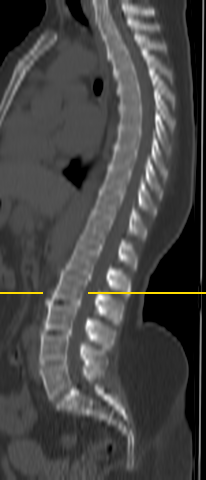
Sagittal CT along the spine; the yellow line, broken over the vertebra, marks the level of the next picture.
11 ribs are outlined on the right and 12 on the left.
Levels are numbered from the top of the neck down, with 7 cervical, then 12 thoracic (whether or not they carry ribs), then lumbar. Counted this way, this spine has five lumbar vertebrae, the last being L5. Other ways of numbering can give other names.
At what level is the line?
The line crosses the L2 vertebral body.
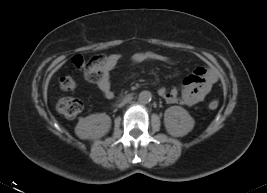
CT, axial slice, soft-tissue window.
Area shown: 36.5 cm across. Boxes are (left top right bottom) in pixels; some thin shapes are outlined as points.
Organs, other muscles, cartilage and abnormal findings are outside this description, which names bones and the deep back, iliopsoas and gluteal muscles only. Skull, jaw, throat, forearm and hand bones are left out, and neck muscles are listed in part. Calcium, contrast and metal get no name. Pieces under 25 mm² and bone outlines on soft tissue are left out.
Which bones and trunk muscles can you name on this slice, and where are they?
| Structure | Location |
|---|---|
| part of L1 | (133 156 139 162) |
| L2 | (113 106 158 145) |
| right rib 11 | (54 124 60 130) |
| left paraspinal muscles | (140 143 177 166) |
| right paraspinal muscles | (93 146 132 167) |
| left psoas muscle | (151 115 158 132) |
| right psoas muscle | (114 118 120 137) |